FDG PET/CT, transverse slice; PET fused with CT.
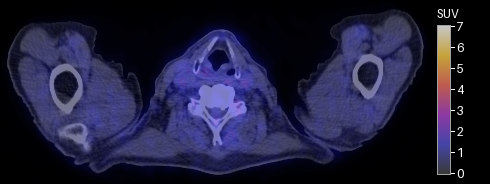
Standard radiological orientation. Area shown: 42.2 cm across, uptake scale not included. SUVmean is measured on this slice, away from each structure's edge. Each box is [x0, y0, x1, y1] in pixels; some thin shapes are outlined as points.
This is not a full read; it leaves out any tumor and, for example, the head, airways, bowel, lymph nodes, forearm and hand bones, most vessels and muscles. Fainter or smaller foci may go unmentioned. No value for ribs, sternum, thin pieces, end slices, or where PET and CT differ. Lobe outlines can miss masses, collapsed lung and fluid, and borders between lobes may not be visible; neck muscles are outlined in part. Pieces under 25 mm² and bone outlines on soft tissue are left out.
Level of the middle cervical spine.
[{"structure": "left deep back muscles (part)", "location": "[226, 123, 248, 145]", "uptake": "SUVmean 1.3"}, {"structure": "right deep back muscles (part)", "location": "[181, 126, 203, 144]", "uptake": "SUVmean 1.1"}, {"structure": "right clavicle", "location": "[84, 140, 88, 148]"}, {"structure": "left humerus", "location": "[353, 54, 382, 99]", "uptake": "SUVmean 0.5"}, {"structure": "right humerus", "location": "[50, 64, 82, 114]", "uptake": "SUVmean 0.4"}, {"structure": "right scapula", "location": "[59, 124, 85, 143]", "uptake": "SUVmean 0.6"}, {"structure": "cervical vertebrae (parts of two levels)", "location": "[202, 85, 228, 99] and outline 201,88 212,100 225,99 232,88 232,102 245,103 245,112 230,116 221,125 218,131 221,144 217,141 213,144 215,134 209,123 189,110 192,99 201,99", "uptake": "SUVmean 1.5"}]